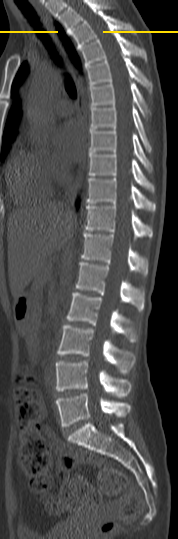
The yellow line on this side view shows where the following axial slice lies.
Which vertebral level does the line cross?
The line runs through the body of T3.
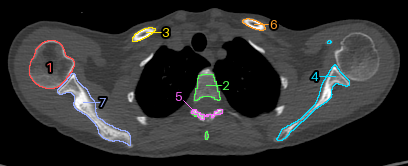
CT, axial slice, bone window.
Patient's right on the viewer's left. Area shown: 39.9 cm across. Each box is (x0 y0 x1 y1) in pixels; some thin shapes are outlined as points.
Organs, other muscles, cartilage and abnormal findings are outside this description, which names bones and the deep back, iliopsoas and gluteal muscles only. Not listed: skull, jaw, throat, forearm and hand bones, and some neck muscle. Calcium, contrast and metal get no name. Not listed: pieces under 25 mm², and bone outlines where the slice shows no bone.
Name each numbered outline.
1: right humerus
2: T3 vertebra
3: right clavicle
4: left scapula
5: T4 vertebra
6: left clavicle
7: right scapula
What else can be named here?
Part of T2: (200 69 210 74)
Left 1st rib: (249 41 264 53)
Left 2nd rib: (280 77 287 88)
Left 3rd rib: (275 106 284 114)
Right 1st rib: (140 54 153 67)
Right 2nd rib: (128 92 133 102)
Right 3rd rib: (137 117 147 124)
Left humerus: (334 32 378 80)
Left deep back muscles: (211 117 236 137)
Right deep back muscles: (172 117 202 137)